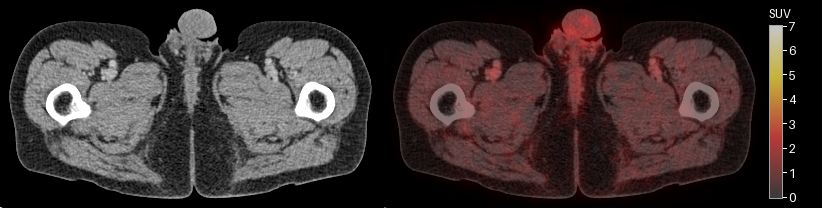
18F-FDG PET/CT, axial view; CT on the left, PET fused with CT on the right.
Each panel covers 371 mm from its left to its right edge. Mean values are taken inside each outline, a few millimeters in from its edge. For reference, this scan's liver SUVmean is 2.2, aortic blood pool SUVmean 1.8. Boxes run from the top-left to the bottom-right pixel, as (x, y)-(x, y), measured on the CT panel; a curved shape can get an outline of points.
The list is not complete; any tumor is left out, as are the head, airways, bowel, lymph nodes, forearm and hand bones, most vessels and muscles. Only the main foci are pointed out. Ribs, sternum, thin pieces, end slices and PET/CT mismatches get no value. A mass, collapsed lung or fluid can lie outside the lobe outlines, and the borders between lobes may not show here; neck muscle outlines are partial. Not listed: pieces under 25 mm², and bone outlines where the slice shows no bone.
Upper thighs.
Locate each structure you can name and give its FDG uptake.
On this slice:
- Left gluteus maximus: (242, 133)-(334, 177); mean SUV 0.7
- Right gluteus maximus: (52, 136)-(149, 179); mean SUV 0.6
- Left femur: (294, 82)-(334, 121); mean SUV 0.4
- Right femur: (46, 83)-(90, 124); mean SUV 0.4